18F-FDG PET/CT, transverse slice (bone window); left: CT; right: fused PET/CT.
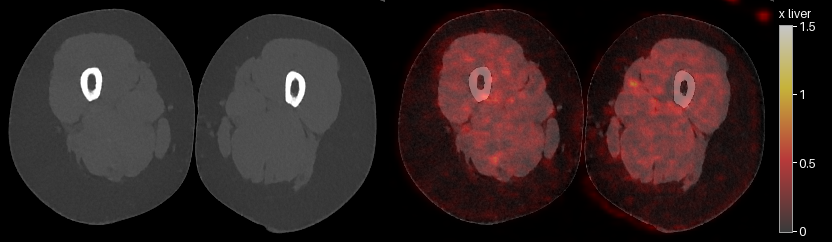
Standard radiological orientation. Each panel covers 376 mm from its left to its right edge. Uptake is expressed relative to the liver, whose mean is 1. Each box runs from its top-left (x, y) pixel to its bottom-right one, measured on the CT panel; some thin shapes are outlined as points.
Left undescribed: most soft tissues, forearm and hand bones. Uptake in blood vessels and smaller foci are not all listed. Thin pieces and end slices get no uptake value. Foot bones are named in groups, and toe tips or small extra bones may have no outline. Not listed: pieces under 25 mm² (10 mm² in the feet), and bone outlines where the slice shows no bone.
The slice passes through the thighs.
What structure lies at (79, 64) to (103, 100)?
Right femur, mean uptake 0.2 times the liver's.
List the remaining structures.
Left femur: (285, 69) to (306, 106); mean uptake 0.2 times the liver's